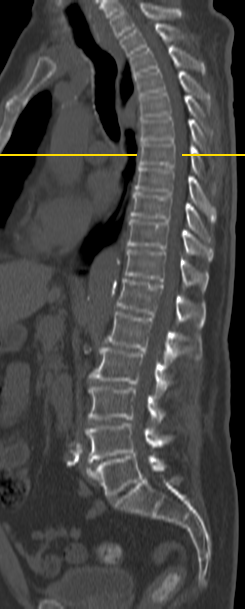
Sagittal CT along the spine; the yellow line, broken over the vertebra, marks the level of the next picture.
The slice is at T7.
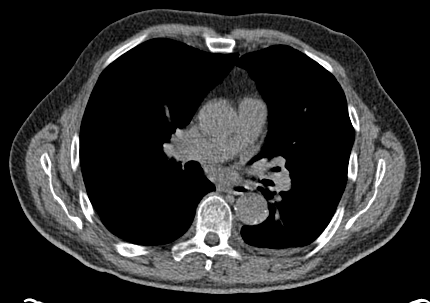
CT, axial slice, soft-tissue window.
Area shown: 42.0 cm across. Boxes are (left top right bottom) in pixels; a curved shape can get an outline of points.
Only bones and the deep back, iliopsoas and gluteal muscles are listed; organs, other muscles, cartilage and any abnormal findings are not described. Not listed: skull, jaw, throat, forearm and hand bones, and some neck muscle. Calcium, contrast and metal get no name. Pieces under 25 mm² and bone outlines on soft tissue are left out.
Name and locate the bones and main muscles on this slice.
Structures:
Part of T6: (206 260 211 268)
T7: (172 196 240 260)
Left rib 4: (306 52 331 71)
Left rib 5: (349 107 359 129)
Left rib 6: (347 153 357 180)
Left rib 7: outline 340,209 342,209 342,215 334,232 317,251 306,257 317,248 318,238
Right rib 4: (104 36 143 66)
Right rib 5: (72 136 78 171)
Right rib 6: (79 193 92 222)
Right rib 7: (118 244 146 256)
Sternum: (206 35 234 51)
Left scapula: outline 380,160 384,161 385,168 376,187 375,198 347,228 348,221 366,207 375,193 376,173
Right scapula: outline 43,154 46,154 50,161 51,185 54,193 67,211 79,218 80,227 68,216 54,197 49,177 40,161
Left paraspinal muscles: (213 258 260 279)
Right paraspinal muscles: (158 253 203 276)